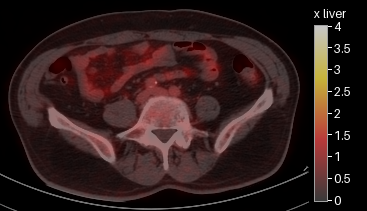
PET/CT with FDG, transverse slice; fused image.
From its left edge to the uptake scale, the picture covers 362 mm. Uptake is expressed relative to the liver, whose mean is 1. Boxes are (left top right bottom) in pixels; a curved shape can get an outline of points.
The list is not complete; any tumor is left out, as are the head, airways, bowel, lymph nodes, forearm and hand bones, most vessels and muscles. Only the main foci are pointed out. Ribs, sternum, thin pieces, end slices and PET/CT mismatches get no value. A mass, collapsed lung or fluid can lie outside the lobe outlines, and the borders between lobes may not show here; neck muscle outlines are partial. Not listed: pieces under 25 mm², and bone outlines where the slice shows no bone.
Level of the iliac crests.
On this slice:
Left common iliac artery: (169 86 179 95)
Right common iliac artery: (145 78 156 88)
Left common iliac vein: (150 88 167 95)
Right common iliac vein: (136 90 149 102)
Left deep back muscles: (171 149 213 180); mean uptake 0.3 times the liver's
Right deep back muscles: (117 148 161 182); mean uptake 0.3 times the liver's
Right gluteus medius: (60 131 96 155)
Left psoas: (196 97 218 119); mean uptake 0.2 times the liver's
Right psoas: (104 100 135 125); mean uptake 0.3 times the liver's
Right iliacus: (82 124 94 129)
Left ilium: outline 266,90 270,90 272,95 270,105 241,125 226,147 218,152 215,144 221,132 245,114; mean uptake 0.4 times the liver's
Right ilium: outline 50,108 77,127 108,141 114,160 105,160 85,139 54,126 49,118; mean uptake 0.6 times the liver's
Vertebra: outline 159,97 180,101 190,126 206,133 203,136 193,136 187,146 177,138 174,139 167,149 165,169 163,153 158,146 118,136 138,122 149,100; mean uptake 0.7 times the liver's